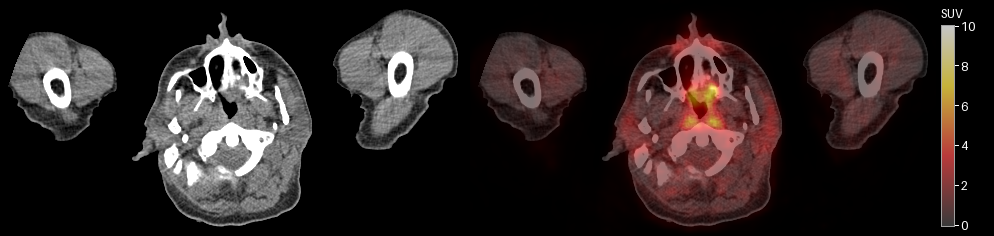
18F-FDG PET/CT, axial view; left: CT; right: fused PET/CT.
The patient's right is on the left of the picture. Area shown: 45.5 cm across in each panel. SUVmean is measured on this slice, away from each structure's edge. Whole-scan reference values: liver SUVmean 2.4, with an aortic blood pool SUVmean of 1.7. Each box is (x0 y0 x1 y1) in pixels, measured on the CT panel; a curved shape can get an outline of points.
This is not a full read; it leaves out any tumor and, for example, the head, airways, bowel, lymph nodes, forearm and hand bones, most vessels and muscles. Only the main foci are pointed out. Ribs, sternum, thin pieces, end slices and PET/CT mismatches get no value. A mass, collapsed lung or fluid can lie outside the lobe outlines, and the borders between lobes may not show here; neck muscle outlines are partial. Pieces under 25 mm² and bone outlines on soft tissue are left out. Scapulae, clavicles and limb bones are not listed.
Level of the upper cervical spine.
Outlined structures:
- Cervical vertebrae (parts of two levels): outline 230,123 247,131 272,134 271,142 261,149 254,167 245,173 236,174 253,152 234,131 216,140 211,154 204,154 202,138 and (226 132 237 145); SUVmean about 2.0
Focal uptake at the level of the upper neck, near the midline, next to the spine, at (210 77 254 130): peak SUV 7.6 in this picture.